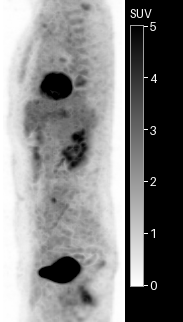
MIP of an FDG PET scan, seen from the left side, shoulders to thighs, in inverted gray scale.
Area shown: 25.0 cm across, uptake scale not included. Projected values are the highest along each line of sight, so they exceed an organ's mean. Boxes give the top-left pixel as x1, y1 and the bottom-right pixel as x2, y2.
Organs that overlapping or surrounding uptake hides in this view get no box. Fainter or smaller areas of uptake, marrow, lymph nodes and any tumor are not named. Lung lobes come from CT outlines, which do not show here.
Visible uptake, head to foot:
- Heart: x1=28 y1=63 x2=73 y2=106; peak above SUV 5, the top of the scale
- Liver: x1=22 y1=85 x2=98 y2=147; projected value about SUV 2.7
- Urinary bladder: x1=37 y1=255 x2=82 y2=285; peak above SUV 5, the top of the scale
- Kidney region: x1=56 y1=122 x2=94 y2=175; peak above SUV 5, the top of the scale
Focal uptake at the level of the chest, at x1=75 y1=78 x2=85 y2=87: peak SUV 4.0 in this picture.
Further increased uptake at x1=81 y1=291 x2=91 y2=301 (peak SUV 4.6 in this picture) lies outside the named organs, though on this projection it may overlap them.